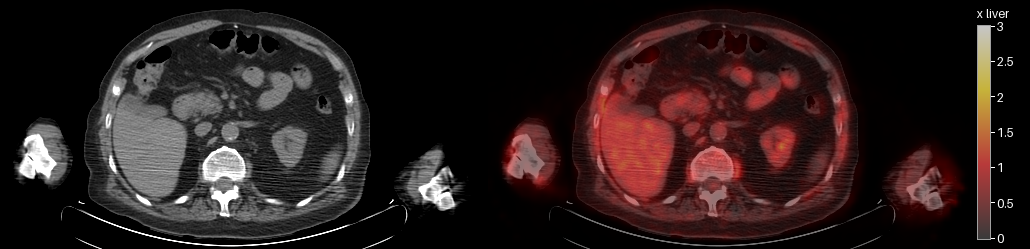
PET/CT with FDG, axial view; left: CT; right: fused PET/CT.
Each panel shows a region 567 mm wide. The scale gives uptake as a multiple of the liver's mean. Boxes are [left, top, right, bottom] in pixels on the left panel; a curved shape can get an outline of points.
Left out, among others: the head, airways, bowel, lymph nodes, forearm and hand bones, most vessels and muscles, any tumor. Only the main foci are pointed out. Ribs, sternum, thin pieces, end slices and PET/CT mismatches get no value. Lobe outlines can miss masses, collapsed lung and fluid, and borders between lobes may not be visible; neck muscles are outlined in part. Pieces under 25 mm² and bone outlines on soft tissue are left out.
Abdominal level.
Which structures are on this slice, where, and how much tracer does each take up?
[{"structure": "gallbladder", "location": "[122, 95, 159, 117]", "uptake": "mean uptake 0.7 times the liver's"}, {"structure": "left kidney", "location": "[272, 127, 305, 166]", "uptake": "mean uptake 1.0 times the liver's"}, {"structure": "liver", "location": "[113, 100, 186, 196]", "uptake": "here 1.1 times the whole liver's mean"}, {"structure": "pancreas", "location": "[186, 91, 221, 116]", "uptake": "mean uptake 0.8 times the liver's"}, {"structure": "spleen", "location": "[322, 151, 338, 180]"}, {"structure": "aorta", "location": "[222, 123, 237, 140]", "uptake": "mean uptake 0.7 times the liver's"}, {"structure": "inferior vena cava", "location": "[195, 122, 212, 136]"}, {"structure": "left deep back muscles", "location": "[231, 198, 278, 221]", "uptake": "mean uptake 0.3 times the liver's"}, {"structure": "right deep back muscles", "location": "[167, 199, 217, 219]", "uptake": "mean uptake 0.4 times the liver's"}, {"structure": "left humerus", "location": "[420, 172, 447, 201]", "uptake": "mean uptake 0.3 times the liver's"}, {"structure": "right humerus", "location": "[18, 135, 54, 177]", "uptake": "mean uptake 0.3 times the liver's"}, {"structure": "vertebrae (parts of two levels)", "location": "[203, 147, 244, 180] and [234, 186, 237, 196] and [212, 191, 235, 215]", "uptake": "mean uptake 0.9 times the liver's"}, {"structure": "right ribs", "location": "[113, 87, 118, 94] and [106, 114, 110, 127] and [109, 156, 115, 171] and [136, 194, 149, 205] and [174, 197, 187, 202]"}, {"structure": "left ribs", "location": "[346, 96, 352, 103] and [349, 123, 352, 132] and [337, 166, 344, 179] and [297, 196, 312, 206] and [267, 200, 281, 203]"}]